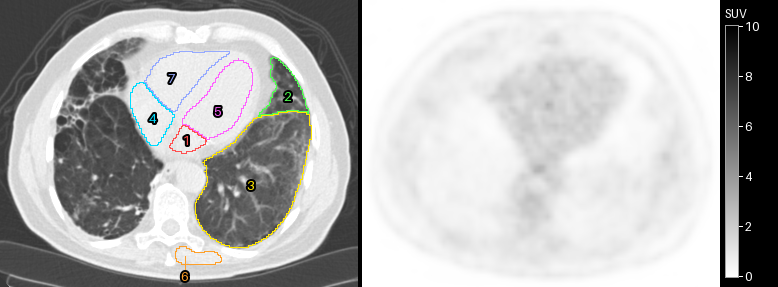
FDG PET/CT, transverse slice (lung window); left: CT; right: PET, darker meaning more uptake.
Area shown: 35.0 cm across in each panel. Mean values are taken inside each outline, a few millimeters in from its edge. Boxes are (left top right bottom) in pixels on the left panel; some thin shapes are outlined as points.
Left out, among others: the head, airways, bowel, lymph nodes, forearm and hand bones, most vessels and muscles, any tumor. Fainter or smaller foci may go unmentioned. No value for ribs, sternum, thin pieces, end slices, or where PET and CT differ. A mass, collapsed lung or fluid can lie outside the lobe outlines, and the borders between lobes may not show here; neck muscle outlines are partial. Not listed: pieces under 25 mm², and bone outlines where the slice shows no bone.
Thoracic level.
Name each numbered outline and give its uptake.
1: left atrium, SUVmean 1.6
2: left upper lobe, SUVmean 0.4
3: left lower lobe, SUVmean 0.6
4: right atrium, SUVmean 1.6
5: left ventricle, SUVmean 1.7
6: left deep back muscles, SUVmean 0.8
7: right ventricle, SUVmean 1.6
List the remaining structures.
Right lower lobe: (53 95 161 239); SUVmean 0.5
Right middle lobe: (56 37 145 131); SUVmean 0.8
Myocardium: outline 230,52 241,52 251,58 260,75 260,90 245,128 231,141 215,145 207,140 235,125 252,90 253,72 248,62 238,57 224,65 206,93 185,112 181,122 176,111 207,71; SUVmean 1.6
Aorta: (176 162 205 193); SUVmean 1.6
Right deep back muscles: (121 245 165 262); SUVmean 0.9
Sternum: (176 29 205 43)
Vertebrae (parts of two levels): (136 185 203 250) and (166 252 174 265); SUVmean 1.8
Right ribs: (72 45 103 68) and (50 92 61 117) and (47 138 52 162) and (50 188 63 219) and (92 240 120 247)
Left ribs: (272 46 303 82) and (312 115 318 150) and (304 163 311 188) and (281 209 297 233) and (221 248 254 256)